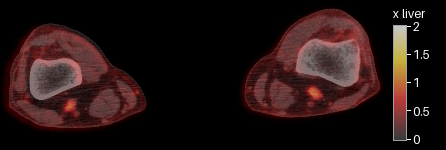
FDG PET/CT, transverse slice; PET fused with CT.
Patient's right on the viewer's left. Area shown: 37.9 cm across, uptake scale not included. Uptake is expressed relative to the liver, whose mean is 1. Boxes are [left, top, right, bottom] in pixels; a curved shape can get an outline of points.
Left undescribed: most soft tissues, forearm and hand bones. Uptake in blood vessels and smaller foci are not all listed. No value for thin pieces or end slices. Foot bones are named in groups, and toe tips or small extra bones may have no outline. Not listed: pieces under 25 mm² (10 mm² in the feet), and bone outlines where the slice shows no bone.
The slice passes through the thighs.
| Structure | Location | Uptake |
|---|---|---|
| left femur | [296, 39, 359, 86] | mean uptake 0.1 times the liver's |
| right femur | [29, 58, 81, 99] | mean uptake 0.1 times the liver's |